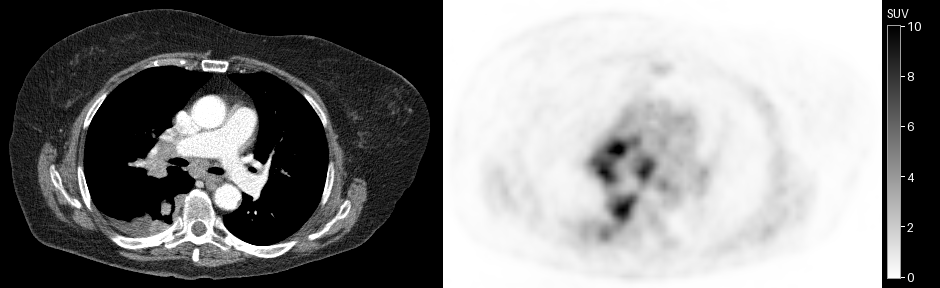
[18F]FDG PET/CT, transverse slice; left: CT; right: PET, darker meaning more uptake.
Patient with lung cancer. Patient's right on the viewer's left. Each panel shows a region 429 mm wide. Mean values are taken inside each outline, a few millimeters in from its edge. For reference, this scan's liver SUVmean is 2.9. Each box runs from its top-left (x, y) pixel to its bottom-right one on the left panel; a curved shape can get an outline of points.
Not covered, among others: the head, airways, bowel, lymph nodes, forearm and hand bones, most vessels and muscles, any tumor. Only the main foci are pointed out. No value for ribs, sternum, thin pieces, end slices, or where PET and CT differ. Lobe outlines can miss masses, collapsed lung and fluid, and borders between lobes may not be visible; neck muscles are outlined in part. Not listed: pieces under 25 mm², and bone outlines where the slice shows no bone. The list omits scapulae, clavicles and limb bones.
Thoracic level.
The left lower lobe is at (224, 192) to (319, 244), SUVmean about 0.7, well below the liver. The right lower lobe is at outline (175, 168) (185, 171) (192, 179) (191, 187) (186, 192) (170, 191) (160, 201) (159, 213) (162, 217) (168, 216) (169, 223) (163, 218) (153, 219) (144, 210) (144, 205) (158, 185) (168, 189) (177, 182). Left upper lobe, (230, 73) to (326, 197), SUVmean about 0.5, well below the liver. Right upper lobe, (84, 67) to (208, 218) and (167, 167) to (174, 172), SUVmean about 0.6, well below the liver. The aorta is at (193, 96) to (223, 127) and (215, 184) to (240, 209), SUVmean about 2.5 away from the focus, similar to the liver. Pulmonary artery, (177, 105) to (262, 192), SUVmean about 2.6, similar to the liver. Left deep back muscles (201, 245) to (234, 261): SUVmean about 1.2. Right deep back muscles (155, 242) to (191, 258): SUVmean about 1.1. The sternum is at (201, 60) to (228, 71). Vertebrae (parts of two levels), (166, 192) to (229, 249) and (192, 248) to (197, 260), SUVmean about 2.1. Right ribs: (84, 95) to (105, 127) and (78, 168) to (89, 207) and outline (179, 218) (180, 228) (159, 244) (126, 247) (113, 240) (150, 238) (172, 227). Left ribs at (304, 95) to (325, 124) and (323, 164) to (333, 203) and outline (217, 219) (232, 236) (250, 245) (268, 247) (294, 243) (274, 257) (250, 254) (236, 249) (226, 240) (215, 227).
Focal uptake in the chest, right of the midline, next to the right lower lobe and the right upper lobe, at (145, 134) to (197, 188): peak over SUV 10, where the scale ends. A focus of increased uptake lies in the chest, right of the midline, next to the spine and the right lower lobe, at (156, 192) to (194, 239); peak over SUV 10, where the scale ends. A focus of increased uptake lies in the chest, near the midline, next to the pulmonary artery and the right lower lobe, at (187, 152) to (214, 186); peak SUV 9.0 in this picture. Focal uptake at the edge of the aorta, at (216, 180) to (223, 189): peak SUV 4.9 in this picture.